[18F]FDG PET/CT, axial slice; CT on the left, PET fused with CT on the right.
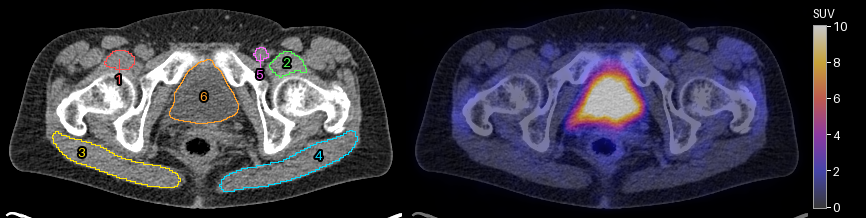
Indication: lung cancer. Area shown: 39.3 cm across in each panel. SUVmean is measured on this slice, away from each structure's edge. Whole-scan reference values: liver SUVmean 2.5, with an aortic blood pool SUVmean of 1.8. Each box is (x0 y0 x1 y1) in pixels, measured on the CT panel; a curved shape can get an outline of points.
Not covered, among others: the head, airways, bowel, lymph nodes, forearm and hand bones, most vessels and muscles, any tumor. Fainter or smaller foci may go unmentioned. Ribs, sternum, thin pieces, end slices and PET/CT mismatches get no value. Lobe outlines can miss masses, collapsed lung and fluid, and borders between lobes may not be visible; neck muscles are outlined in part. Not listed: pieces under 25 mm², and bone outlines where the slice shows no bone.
Pelvic level.
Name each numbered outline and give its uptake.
1: right iliopsoas, SUVmean 0.8
2: left iliopsoas, SUVmean 0.8
3: right gluteus maximus, SUVmean 0.7
4: left gluteus maximus, SUVmean 0.7
5: left femoral vein
6: urinary bladder, peak above SUV 10, the top of the scale
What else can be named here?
Right femoral artery: (135 45 145 55)
Right femoral vein: (143 48 152 58)
Left acetabulum, ischium and pubic bone: outline 219,50 231,50 265,81 265,101 269,109 275,108 294,124 289,131 289,143 280,151 272,154 264,151 264,127 255,88 249,81 233,86 226,80 212,64 212,56; SUVmean 1.0
Right acetabulum, ischium and pubic bone: outline 176,50 189,51 198,61 177,83 159,81 152,88 143,121 142,147 130,151 116,140 115,121 130,108 137,108 143,100 139,79 163,64; SUVmean 1.1
Left femur: (273 76 349 132); SUVmean 0.8
Right femur: (57 73 135 134); SUVmean 0.7